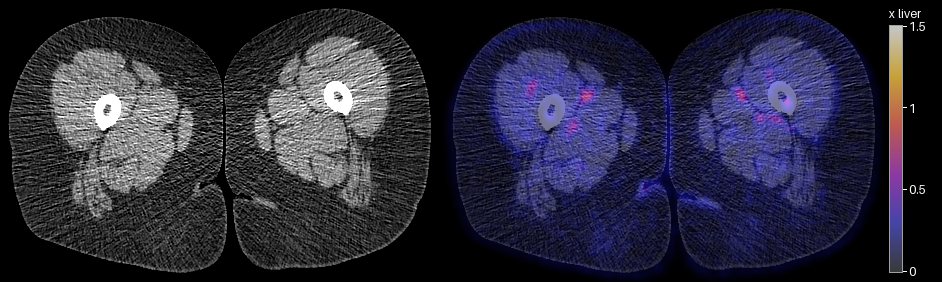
18F-FDG PET/CT, axial view; CT on the left, PET fused with CT on the right.
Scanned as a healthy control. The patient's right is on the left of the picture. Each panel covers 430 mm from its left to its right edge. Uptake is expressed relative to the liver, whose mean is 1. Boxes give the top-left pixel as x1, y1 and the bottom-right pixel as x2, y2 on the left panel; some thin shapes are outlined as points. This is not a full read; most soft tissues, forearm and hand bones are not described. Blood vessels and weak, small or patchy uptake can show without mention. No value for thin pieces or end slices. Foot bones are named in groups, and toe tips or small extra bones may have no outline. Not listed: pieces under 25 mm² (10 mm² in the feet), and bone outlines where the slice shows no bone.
Thighs.
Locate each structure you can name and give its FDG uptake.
[{"structure": "right gluteus maximus", "location": "x1=84 y1=189 x2=97 y2=201"}, {"structure": "left femur", "location": "x1=323 y1=81 x2=352 y2=114", "uptake": "about 0.2 x liver"}, {"structure": "right femur", "location": "x1=94 y1=93 x2=121 y2=129", "uptake": "about 0.2 x liver"}]